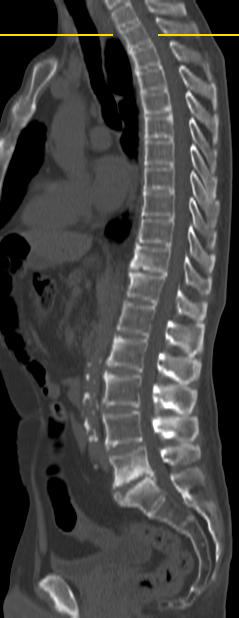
Sagittal CT along the spine; the yellow line, broken over the vertebra, marks the level of the next picture.
The line crosses the T2 vertebral body.
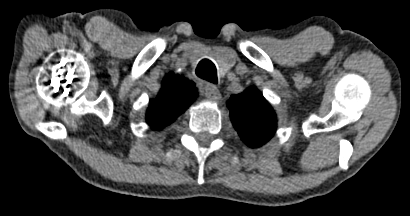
Axial CT, soft-tissue window.
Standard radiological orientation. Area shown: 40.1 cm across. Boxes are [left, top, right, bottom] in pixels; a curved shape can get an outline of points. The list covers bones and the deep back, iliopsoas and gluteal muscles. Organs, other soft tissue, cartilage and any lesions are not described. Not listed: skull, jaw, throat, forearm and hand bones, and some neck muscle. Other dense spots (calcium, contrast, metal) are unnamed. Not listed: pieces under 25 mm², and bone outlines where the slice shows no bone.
T2 vertebra: [190, 102, 220, 132] and outline 182,138 195,142 198,147 204,149 223,142 204,158 201,183 198,182 198,158 194,151 182,143. Part of T3: [184, 136, 194, 141] and [212, 139, 220, 145]. The left 1st rib is at [264, 90, 280, 103]. Left 2nd rib at [276, 129, 291, 143]. The right 1st rib is at [133, 95, 147, 109]. The right 2nd rib is at [132, 122, 147, 135]. Left clavicle: [240, 41, 272, 71]. Right clavicle at [131, 38, 165, 80]. The left humerus is at [333, 73, 370, 112]. Right humerus: [36, 50, 89, 107]. Left scapula: outline 332,102 361,113 337,133 352,147 345,168 339,165 339,144 333,132 306,134 302,127 313,114 319,117 327,115. Right scapula: [62, 91, 112, 123] and [37, 122, 66, 139]. The left deep back muscles are at [207, 152, 238, 177]. Right deep back muscles: [162, 149, 195, 175].